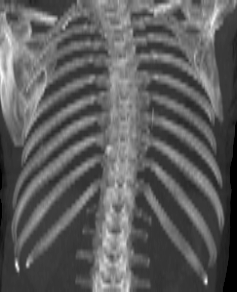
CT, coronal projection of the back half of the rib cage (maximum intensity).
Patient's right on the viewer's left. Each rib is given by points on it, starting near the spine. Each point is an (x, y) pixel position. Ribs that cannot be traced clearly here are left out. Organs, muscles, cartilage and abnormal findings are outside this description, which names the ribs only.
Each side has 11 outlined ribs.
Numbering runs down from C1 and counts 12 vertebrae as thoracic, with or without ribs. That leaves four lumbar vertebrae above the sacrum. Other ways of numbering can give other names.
Right 1st rib: (79, 8) (63, 25)
Right 2nd rib: (82, 16) (46, 35)
Right 3rd rib: (86, 28) (67, 33)
Left 3rd rib: (142, 22) (164, 24)
Right 4th rib: (90, 45) (70, 49)
Left 4th rib: (147, 39) (168, 40)
Right 5th rib: (92, 58) (72, 65) (52, 78)
Left 5th rib: (149, 55) (171, 60) (193, 73)
Right 6th rib: (93, 78) (73, 86) (52, 100)
Left 6th rib: (151, 74) (173, 82) (194, 95)
Right 7th rib: (94, 97) (73, 108) (52, 123)
Left 7th rib: (152, 95) (173, 105) (194, 119)
Right 8th rib: (94, 118) (73, 128) (51, 146)
Left 8th rib: (152, 118) (173, 127) (193, 142)
Right 9th rib: (93, 139) (71, 153) (49, 171)
Left 9th rib: (151, 141) (171, 154) (191, 172)
Right 10th rib: (92, 162) (70, 179) (46, 204)
Left 10th rib: (150, 164) (169, 182) (187, 205)
Right 11th rib: (89, 192) (65, 219) (42, 244)
Left 11th rib: (147, 193) (165, 222) (183, 246)